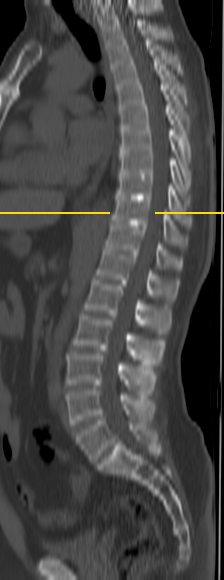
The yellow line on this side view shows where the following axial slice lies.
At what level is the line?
Level: T10.
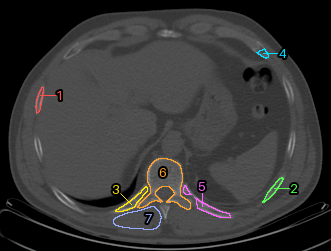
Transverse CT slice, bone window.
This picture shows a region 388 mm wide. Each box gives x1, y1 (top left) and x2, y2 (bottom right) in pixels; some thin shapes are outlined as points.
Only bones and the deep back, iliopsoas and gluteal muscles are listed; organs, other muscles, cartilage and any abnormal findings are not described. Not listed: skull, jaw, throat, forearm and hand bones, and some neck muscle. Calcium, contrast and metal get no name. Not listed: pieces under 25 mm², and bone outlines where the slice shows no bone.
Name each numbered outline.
1: right 7th rib
2: left 9th rib
3: right 10th rib
4: left 6th rib
5: left 10th rib
6: T10 vertebra
7: right deep back muscles
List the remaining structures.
Part of T9: x1=160 y1=205 x2=168 y2=217
Left 7th rib: x1=283 y1=78 x2=293 y2=102
Left 8th rib: x1=287 y1=133 x2=294 y2=157
Right 8th rib: x1=35 y1=138 x2=42 y2=161
Right 9th rib: outline 54,188 86,214 81,213 62,202 54,193
Left deep back muscles: x1=169 y1=207 x2=216 y2=230